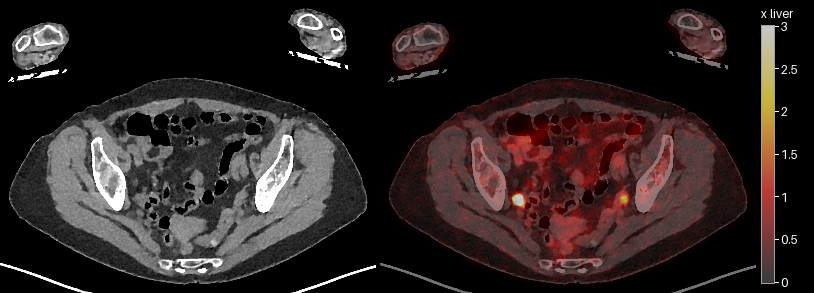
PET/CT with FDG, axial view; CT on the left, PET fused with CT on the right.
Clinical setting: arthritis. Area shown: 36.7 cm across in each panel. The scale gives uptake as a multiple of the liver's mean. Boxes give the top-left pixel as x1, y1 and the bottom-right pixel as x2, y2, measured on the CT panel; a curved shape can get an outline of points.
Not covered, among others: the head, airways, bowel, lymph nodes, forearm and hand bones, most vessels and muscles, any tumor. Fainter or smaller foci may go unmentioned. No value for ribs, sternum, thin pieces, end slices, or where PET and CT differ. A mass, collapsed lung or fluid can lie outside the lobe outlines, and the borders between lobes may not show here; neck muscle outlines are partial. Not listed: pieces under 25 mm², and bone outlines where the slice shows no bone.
Pelvic level.
[{"structure": "left external iliac artery", "location": "x1=240 y1=154 x2=244 y2=162"}, {"structure": "right external iliac artery", "location": "x1=127 y1=143 x2=137 y2=153"}, {"structure": "left external iliac vein", "location": "x1=241 y1=162 x2=248 y2=176"}, {"structure": "right external iliac vein", "location": "x1=133 y1=152 x2=142 y2=165"}, {"structure": "left gluteus maximus", "location": "outline 318,192 323,192 325,202 322,213 314,221 243,261 232,261 233,254 241,246 302,208", "uptake": "mean uptake 0.2 times the liver's"}, {"structure": "right gluteus maximus", "location": "outline 52,188 58,189 82,209 123,229 154,257 157,267 143,264 112,242 67,221 53,201", "uptake": "mean uptake 0.2 times the liver's"}, {"structure": "left gluteus medius", "location": "outline 312,134 319,135 328,146 325,185 302,204 272,218 275,209 306,170 309,161 307,135", "uptake": "mean uptake 0.2 times the liver's"}, {"structure": "right gluteus medius", "location": "x1=50 y1=137 x2=85 y2=201", "uptake": "mean uptake 0.2 times the liver's"}, {"structure": "left gluteus minimus", "location": "outline 301,135 306,135 308,140 305,164 299,178 282,198 278,198 278,192 295,167 296,140", "uptake": "mean uptake 0.2 times the liver's"}, {"structure": "right gluteus minimus", "location": "outline 78,134 85,139 83,158 100,198 87,190 73,167 70,152", "uptake": "mean uptake 0.2 times the liver's"}, {"structure": "left iliopsoas", "location": "outline 284,123 288,123 289,128 280,140 274,159 262,173 255,173 250,157 260,154 276,129", "uptake": "mean uptake 0.3 times the liver's"}, {"structure": "right iliopsoas", "location": "outline 93,123 103,126 128,152 126,168 121,170 112,161 104,143 92,130", "uptake": "mean uptake 0.3 times the liver's"}, {"structure": "left ilium", "location": "x1=256 y1=134 x2=293 y2=212", "uptake": "mean uptake 0.5 times the liver's"}, {"structure": "right ilium", "location": "x1=91 y1=138 x2=124 y2=210", "uptake": "mean uptake 0.5 times the liver's"}, {"structure": "sacrum", "location": "x1=159 y1=259 x2=221 y2=272"}]
There is increased uptake outside the named organs at x1=132 y1=194 x2=143 y2=205 (peak above 3 times the liver's mean, the top of the scale).